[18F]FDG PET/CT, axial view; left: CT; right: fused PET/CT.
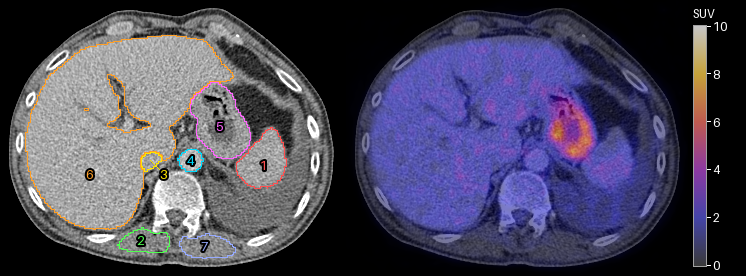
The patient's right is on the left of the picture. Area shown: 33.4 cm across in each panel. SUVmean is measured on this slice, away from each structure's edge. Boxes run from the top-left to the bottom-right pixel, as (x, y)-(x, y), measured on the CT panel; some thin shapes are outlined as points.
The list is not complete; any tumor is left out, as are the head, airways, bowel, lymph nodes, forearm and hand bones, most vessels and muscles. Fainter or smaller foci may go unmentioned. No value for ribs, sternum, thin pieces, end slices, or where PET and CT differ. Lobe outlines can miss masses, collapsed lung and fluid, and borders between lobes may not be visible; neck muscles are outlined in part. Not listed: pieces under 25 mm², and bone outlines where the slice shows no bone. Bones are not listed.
Abdominal level.
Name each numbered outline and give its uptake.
1: spleen, SUVmean 2.2, similar to the liver
2: right deep back muscles, SUVmean 0.6
3: inferior vena cava, SUVmean 1.8, similar to the liver
4: aorta, SUVmean 2.1, similar to the liver
5: stomach, SUVmean 4.4; within 1 cm of its outline or inside it: peak SUV 7.2 in this picture
6: liver, SUVmean 2.0
7: left deep back muscles, SUVmean 0.5
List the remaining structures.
Portal and splenic vein: (121, 118)-(133, 131)